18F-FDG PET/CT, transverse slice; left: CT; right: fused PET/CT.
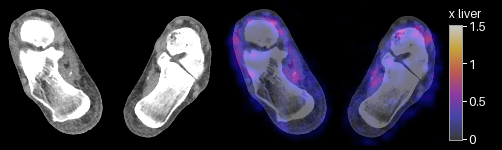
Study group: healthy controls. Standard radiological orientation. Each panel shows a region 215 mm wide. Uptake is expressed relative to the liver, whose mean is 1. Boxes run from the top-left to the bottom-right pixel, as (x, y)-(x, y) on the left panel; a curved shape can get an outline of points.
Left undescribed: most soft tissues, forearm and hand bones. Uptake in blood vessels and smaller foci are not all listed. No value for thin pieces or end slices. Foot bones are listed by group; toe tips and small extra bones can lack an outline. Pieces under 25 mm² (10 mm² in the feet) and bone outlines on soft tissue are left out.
Ankle or foot level.
Left tarsal bones, (135, 27)-(202, 127), mean uptake 0.1 times the liver's. The right tarsal bones are at (20, 17)-(89, 121), mean uptake 0.1 times the liver's.